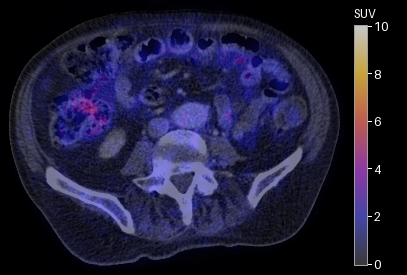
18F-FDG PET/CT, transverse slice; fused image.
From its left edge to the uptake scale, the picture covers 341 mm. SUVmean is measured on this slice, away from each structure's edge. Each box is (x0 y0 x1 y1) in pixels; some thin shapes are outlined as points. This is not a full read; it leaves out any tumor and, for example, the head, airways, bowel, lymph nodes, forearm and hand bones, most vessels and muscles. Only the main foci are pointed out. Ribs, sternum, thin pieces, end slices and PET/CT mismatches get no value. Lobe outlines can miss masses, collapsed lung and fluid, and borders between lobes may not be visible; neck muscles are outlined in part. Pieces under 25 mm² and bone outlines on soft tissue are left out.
Lower abdomen, at the iliac crests.
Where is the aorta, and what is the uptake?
At (174 102 208 127); SUVmean 2.0.
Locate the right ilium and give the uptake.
Outline 48,168 86,190 116,197 120,206 130,214 133,232 121,229 104,209 54,189 48,182; SUVmean 1.3.
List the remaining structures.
Left psoas: (209 137 237 162); SUVmean 0.8
Vertebrae (parts of two levels): (160 130 205 153) and outline 158,160 172,165 199,163 211,171 216,180 216,189 211,192 205,182 194,182 194,170 172,173 168,177 178,193 185,194 191,187 188,222 183,221 180,205 168,189 157,192 143,189 134,182 138,177 150,176 and (198 183 210 193); SUVmean 1.6
Left ilium: outline 298,148 301,148 301,156 293,169 278,179 252,206 248,196 255,177 279,165; SUVmean 0.9
Right kidney: (98 130 125 159)
Right psoas: (121 140 151 173); SUVmean 0.8
Inferior vena cava: (148 117 168 136); SUVmean 1.7
Right gluteus medius: (81 203 102 213)
Left deep back muscles: (197 191 244 232); SUVmean 0.8
Right deep back muscles: (131 197 180 239); SUVmean 0.9